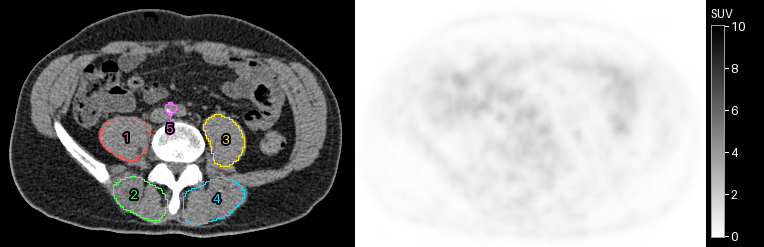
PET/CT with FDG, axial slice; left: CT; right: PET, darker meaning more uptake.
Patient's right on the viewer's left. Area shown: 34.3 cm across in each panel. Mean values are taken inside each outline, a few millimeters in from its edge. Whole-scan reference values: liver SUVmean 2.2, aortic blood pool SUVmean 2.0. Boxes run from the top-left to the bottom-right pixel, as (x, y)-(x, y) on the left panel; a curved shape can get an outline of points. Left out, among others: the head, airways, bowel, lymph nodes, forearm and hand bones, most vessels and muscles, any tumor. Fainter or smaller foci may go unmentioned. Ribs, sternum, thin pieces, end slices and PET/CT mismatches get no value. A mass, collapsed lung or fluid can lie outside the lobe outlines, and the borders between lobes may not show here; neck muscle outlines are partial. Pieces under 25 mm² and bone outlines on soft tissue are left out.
Lower abdomen, at the iliac crests.
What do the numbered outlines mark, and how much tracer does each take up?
1: right psoas, SUVmean about 0.7
2: right deep back muscles, SUVmean about 0.7
3: left psoas, SUVmean about 0.6
4: left deep back muscles, SUVmean about 0.6
5: right common iliac artery
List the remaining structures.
Left common iliac artery: (176, 105)-(185, 115)
Right ilium: outline (55, 121) (86, 155) (104, 166) (108, 175) (105, 183) (101, 183) (66, 149) (55, 132); SUVmean about 0.9
Vertebrae (parts of two levels): (152, 123)-(203, 162) and (148, 164)-(165, 180) and (189, 166)-(202, 180) and outline (163, 170) (170, 172) (174, 182) (179, 181) (186, 170) (196, 178) (193, 185) (186, 185) (177, 193) (179, 208) (174, 212) (169, 211) (174, 189) (155, 180); SUVmean about 1.4